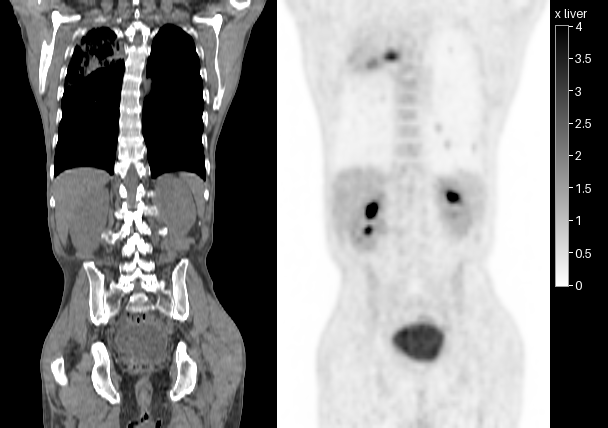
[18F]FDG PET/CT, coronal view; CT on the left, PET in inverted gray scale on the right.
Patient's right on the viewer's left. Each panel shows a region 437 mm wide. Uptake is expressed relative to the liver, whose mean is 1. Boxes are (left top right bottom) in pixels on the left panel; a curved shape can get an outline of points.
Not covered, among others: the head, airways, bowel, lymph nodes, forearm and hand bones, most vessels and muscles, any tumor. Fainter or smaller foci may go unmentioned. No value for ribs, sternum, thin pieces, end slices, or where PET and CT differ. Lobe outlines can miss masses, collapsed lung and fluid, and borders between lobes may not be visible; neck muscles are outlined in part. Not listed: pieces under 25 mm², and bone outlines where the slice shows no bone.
The plane lies in the back part of the trunk.
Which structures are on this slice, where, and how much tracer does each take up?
Structures:
Urinary bladder: (128 328 161 349); peak uptake 3.2 times the liver's mean
Left kidney: (162 178 188 205) and (183 225 189 230); mean uptake 2.1 times the liver's
Right kidney: (70 194 105 249); mean uptake 1.4 times the liver's
Liver: (55 169 108 243); here 1.0 times the whole liver's mean
Left lower lobe: (142 56 205 177); mean uptake 0.2 times the liver's
Right lower lobe: (55 62 123 174); mean uptake 0.3 times the liver's
Left upper lobe: (150 25 201 80); mean uptake 0.2 times the liver's
Spleen: (182 178 204 215); mean uptake 0.9 times the liver's
Aorta: (144 75 152 99)
Left deep back muscles: (141 0 157 24) and (152 247 170 261) and (155 241 160 243); mean uptake 0.5 times the liver's
Right deep back muscles: (115 3 132 27) and (111 259 116 265); mean uptake 0.4 times the liver's
Left gluteus maximus: (206 300 241 427); mean uptake 0.4 times the liver's
Right gluteus maximus: (45 312 66 361); mean uptake 0.4 times the liver's
Left gluteus medius: (187 266 209 333); mean uptake 0.4 times the liver's
Right gluteus medius: (70 269 87 330); mean uptake 0.5 times the liver's
Left hip bone: (170 341 195 402); mean uptake 0.6 times the liver's
Left ilium: (172 259 188 321); mean uptake 0.8 times the liver's
Right hip bone: (91 341 118 402); mean uptake 0.6 times the liver's
Right ilium: (83 262 105 324); mean uptake 0.8 times the liver's
Sacrum: (104 281 132 318) and (141 281 172 315) and (126 294 153 311); mean uptake 0.7 times the liver's
Right femur: (51 359 66 386)
Left humerus: (230 0 249 11)
Right humerus: (35 0 39 2)
Left scapula: outline 216,12 220,12 221,16 216,61 219,83 223,87 218,108 214,108 214,97 217,96 219,86 215,68 216,34 211,24 196,21 196,19 211,19 212,16 216,15; mean uptake 0.4 times the liver's
Right scapula: outline 53,9 57,9 61,16 68,16 69,19 72,16 82,16 82,18 78,18 77,21 61,21 58,25 55,31 50,65 44,81 44,90 43,93 40,93 41,50 43,41 50,44 52,40 53,22 51,12; mean uptake 0.5 times the liver's
Vertebrae (parts of 17 levels): (133 0 137 5) and (135 9 138 18) and (117 19 120 21) and (127 22 148 30) and (125 31 134 40) and (138 31 149 49) and (130 47 134 49) and (127 50 145 65) and (124 62 142 77) and (122 78 140 93) and (121 94 138 105) and (119 106 140 124) and (119 125 142 140) and (119 141 143 161) and (118 162 129 177) and (135 162 143 177) and (119 184 126 196) and (137 184 145 199) and (147 191 152 196) and outline 140,200 142,200 144,206 156,206 156,215 141,215 141,230 138,230 138,225 132,218 129,225 129,233 127,233 126,222 123,218 117,218 115,212 122,208 122,203 125,203 127,212 137,212 and (143 222 150 233) and (102 225 126 243) and (159 228 166 233) and (127 234 145 255) and (146 244 151 252) and (121 247 126 255) and (125 253 150 271) and (151 262 153 268) and (119 266 123 271) and (124 269 151 283); mean uptake 0.9 times the liver's
Right ribs: (99 19 104 21) and (74 28 83 36) and (115 28 123 36) and (124 44 128 52) and (65 47 72 58) and (60 69 66 80) and (58 87 62 99) and (56 109 60 124) and (53 134 57 146) and (51 166 53 180) and (115 166 117 174) and (50 197 53 205)
Left ribs: (151 25 157 36) and (184 25 197 36) and (148 44 150 52) and (196 47 202 58) and (201 69 206 80) and (203 91 208 102) and (203 112 207 124) and (202 134 206 146) and (206 159 209 171) and (146 166 149 174) and (205 191 208 199)
Increased uptake in or close to the urinary bladder lies at (116 325 166 358); peak uptake 3.5 times the liver's mean. On PET there is increased uptake at (168 191 183 202), in or next to the left kidney (peak above 4 times the liver's mean, the top of the scale). Increased uptake in or close to the right kidney lies at (86 225 96 236) and (87 200 101 218); brightest of these: peak above 4 times the liver's mean, the top of the scale.
Focal uptake in the chest, right of the midline, at (104 47 123 61): peak uptake 3.7 times the liver's mean. Focal uptake in the chest, right of the midline, next to the right lower lobe, at (89 59 101 68): peak uptake 1.9 times the liver's mean.